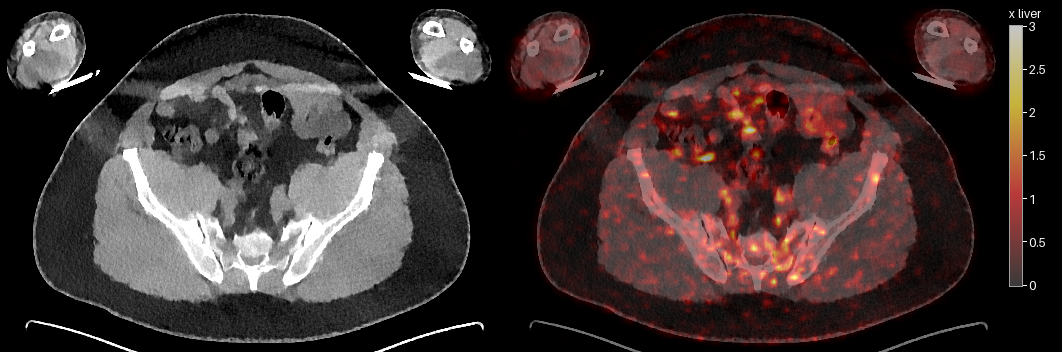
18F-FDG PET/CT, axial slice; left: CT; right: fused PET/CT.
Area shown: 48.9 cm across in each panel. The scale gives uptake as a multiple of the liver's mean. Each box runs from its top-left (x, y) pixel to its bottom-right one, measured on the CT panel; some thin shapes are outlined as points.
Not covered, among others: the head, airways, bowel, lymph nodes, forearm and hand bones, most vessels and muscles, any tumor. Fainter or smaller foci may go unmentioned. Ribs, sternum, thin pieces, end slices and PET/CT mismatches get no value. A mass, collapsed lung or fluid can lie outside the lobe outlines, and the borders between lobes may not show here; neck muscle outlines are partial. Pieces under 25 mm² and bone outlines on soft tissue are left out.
Pelvis.
Structures:
- Left iliac artery: (276, 181) to (289, 193)
- Right iliac artery: (221, 183) to (236, 192)
- Left iliac vein: (275, 193) to (291, 211)
- Right iliac vein: (218, 189) to (233, 203)
- Left paraspinal muscles: (260, 272) to (282, 293); about 0.9 x liver
- Right paraspinal muscles: (224, 269) to (247, 289); about 0.5 x liver
- Left gluteus maximus: (298, 258) to (396, 297); about 0.3 x liver
- Right gluteus maximus: (95, 246) to (205, 296); about 0.3 x liver
- Left gluteus medius: (318, 173) to (408, 269); about 0.3 x liver
- Right gluteus medius: (95, 173) to (187, 269); about 0.3 x liver
- Left gluteus minimus: (375, 189) to (379, 202)
- Right gluteus minimus: outline (118, 164) (123, 164) (130, 173) (142, 208) (162, 228) (144, 219) (129, 206) (115, 176); about 0.3 x liver
- Left iliopsoas muscle: (289, 147) to (367, 217); about 0.2 x liver
- Right iliopsoas muscle: (141, 153) to (219, 216); about 0.2 x liver
- Left iliac bone: outline (370, 151) (381, 152) (383, 161) (375, 172) (369, 204) (327, 240) (306, 276) (284, 285) (285, 274) (296, 252) (304, 245) (312, 220) (331, 220) (355, 198) (367, 170); about 0.7 x liver
- Right iliac bone: outline (135, 146) (140, 167) (155, 198) (179, 219) (197, 219) (203, 244) (217, 262) (220, 280) (210, 280) (199, 273) (175, 232) (141, 204) (132, 168) (123, 155) (124, 149); about 0.6 x liver
- Sacrum: (201, 220) to (307, 290); about 1.0 x liver
There is also increased uptake at (195, 154) to (208, 160) (peak above the display maximum of 3 x liver), outside the named organs.